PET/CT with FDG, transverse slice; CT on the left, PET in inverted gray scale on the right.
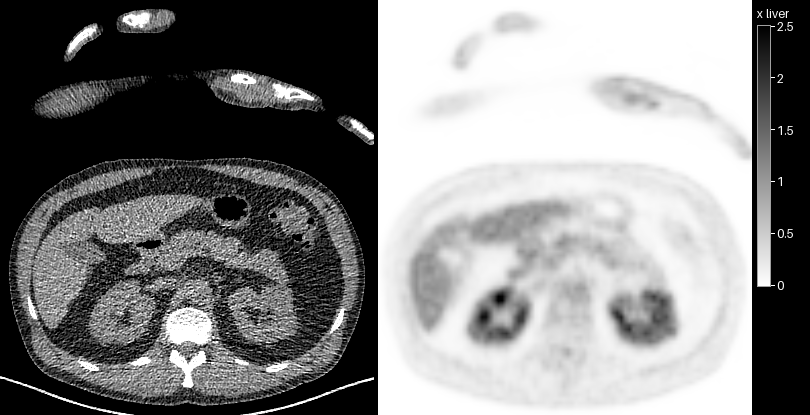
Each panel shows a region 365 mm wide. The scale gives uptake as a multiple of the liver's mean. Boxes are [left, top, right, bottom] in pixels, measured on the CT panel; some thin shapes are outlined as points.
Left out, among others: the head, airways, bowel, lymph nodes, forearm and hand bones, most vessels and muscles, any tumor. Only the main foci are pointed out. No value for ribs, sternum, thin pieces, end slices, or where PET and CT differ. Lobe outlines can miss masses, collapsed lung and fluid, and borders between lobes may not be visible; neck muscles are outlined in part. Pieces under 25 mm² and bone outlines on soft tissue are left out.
The slice passes through the abdomen.
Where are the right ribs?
At [29, 297, 35, 318] and [132, 357, 150, 364] and [79, 362, 97, 370].
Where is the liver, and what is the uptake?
Outline 165,193 195,195 207,202 185,212 153,237 141,242 113,245 102,242 95,234 87,242 65,243 67,254 82,263 89,263 94,267 94,274 57,328 47,328 33,291 33,263 45,236 65,216 78,210 91,206 104,209 111,204; here 0.9 times the whole liver's mean.
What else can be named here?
Left deep back muscles: [196, 359, 263, 393]; mean uptake 0.2 times the liver's
Right kidney: [88, 283, 155, 343]; mean uptake 1.5 times the liver's
Gallbladder: [65, 243, 104, 263]; mean uptake 0.4 times the liver's
Aorta: [184, 279, 210, 305]; mean uptake 0.8 times the liver's
Left ribs: [330, 311, 342, 332] and [235, 359, 248, 364] and [266, 364, 286, 370]
Stomach: [205, 193, 250, 229]; mean uptake 0.2 times the liver's
Pancreas: [156, 230, 289, 285]; mean uptake 0.6 times the liver's
Inferior vena cava: [153, 278, 173, 289]
Left kidney: [228, 286, 296, 343]; mean uptake 1.4 times the liver's
Vertebrae (parts of two levels): [167, 307, 209, 343] and [170, 350, 177, 360] and [198, 351, 205, 361] and [173, 358, 200, 386]; mean uptake 0.5 times the liver's
Portal and splenic vein: [187, 249, 210, 257]
Right deep back muscles: [107, 362, 180, 392]; mean uptake 0.2 times the liver's
Increased uptake in or close to the right kidney lies at [102, 312, 109, 321] and [117, 293, 126, 303]; brightest of these: peak above 2.5 times the liver's mean, the top of the scale.